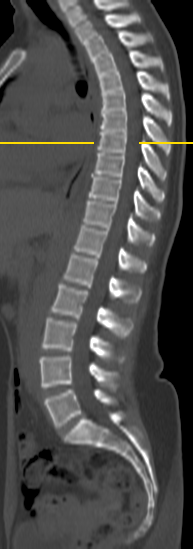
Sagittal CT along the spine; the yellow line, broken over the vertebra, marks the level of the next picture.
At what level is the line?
Level: T8.
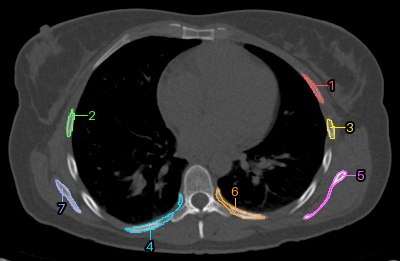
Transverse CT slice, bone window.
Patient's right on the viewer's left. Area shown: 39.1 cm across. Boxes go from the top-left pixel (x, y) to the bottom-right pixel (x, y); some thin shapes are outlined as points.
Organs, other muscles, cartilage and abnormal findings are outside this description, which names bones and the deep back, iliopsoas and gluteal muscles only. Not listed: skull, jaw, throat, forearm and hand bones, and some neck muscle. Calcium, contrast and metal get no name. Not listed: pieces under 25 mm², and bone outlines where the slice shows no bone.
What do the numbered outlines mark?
1: left rib 4
2: right rib 5
3: left rib 5
4: right rib 8
5: left scapula
6: left rib 8
7: right scapula
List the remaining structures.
Part of T7: (199, 220) to (203, 236)
T8: (172, 165) to (229, 221)
Left rib 6: (322, 149) to (331, 173)
Left rib 7: (290, 182) to (315, 213)
Right rib 4: (93, 36) to (129, 68)
Right rib 6: (67, 156) to (77, 181)
Right rib 7: (82, 193) to (103, 218)
Sternum: (181, 27) to (214, 39)
Left paraspinal muscles: (205, 214) to (243, 236)
Right paraspinal muscles: (162, 217) to (197, 239)